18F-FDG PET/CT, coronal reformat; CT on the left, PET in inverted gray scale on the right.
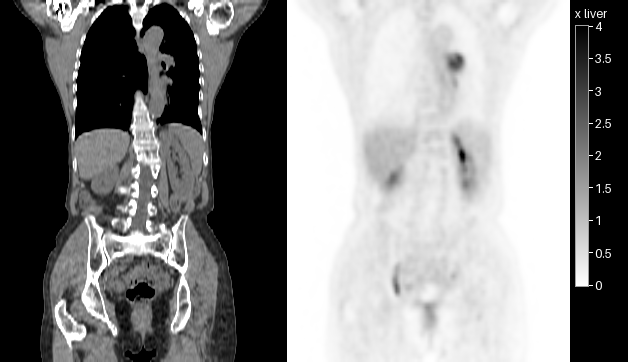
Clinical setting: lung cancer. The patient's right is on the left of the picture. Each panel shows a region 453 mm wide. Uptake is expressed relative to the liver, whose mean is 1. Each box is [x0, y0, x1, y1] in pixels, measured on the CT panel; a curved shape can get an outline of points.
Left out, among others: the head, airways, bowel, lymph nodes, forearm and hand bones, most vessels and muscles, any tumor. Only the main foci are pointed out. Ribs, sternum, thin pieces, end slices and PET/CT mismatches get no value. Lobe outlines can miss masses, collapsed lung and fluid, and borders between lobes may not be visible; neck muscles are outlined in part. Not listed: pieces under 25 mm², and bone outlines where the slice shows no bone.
The plane lies in the back part of the trunk.
| Structure | Location | Uptake |
|---|---|---|
| left kidney | [162, 131, 191, 199] | mean uptake 1.8 times the liver's |
| right kidney | [91, 169, 117, 192] | mean uptake 1.6 times the liver's |
| liver | [76, 128, 128, 180] | mean uptake on this slice 1.0 times the whole liver's mean |
| left lower lobe | [158, 81, 202, 133] | mean uptake 0.3 times the liver's |
| right lower lobe | [75, 50, 147, 136] | mean uptake 0.3 times the liver's |
| left upper lobe | [143, 3, 199, 89] | mean uptake 0.2 times the liver's |
| right upper lobe | [81, 6, 137, 61] and [140, 28, 144, 33] | mean uptake 0.2 times the liver's |
| spleen | [169, 125, 202, 174] | mean uptake 0.8 times the liver's |
| aorta | [143, 28, 162, 55] and [149, 90, 164, 114] | mean uptake 0.7 times the liver's |
| pulmonary artery | [160, 53, 172, 61] | - |
| left gluteus maximus | [200, 256, 218, 311] and [200, 334, 207, 349] | mean uptake 0.3 times the liver's |
| right gluteus maximus | [52, 275, 56, 283] | - |
| left gluteus medius | [186, 222, 204, 274] | mean uptake 0.3 times the liver's |
| right gluteus medius | [53, 222, 86, 299] | mean uptake 0.4 times the liver's |
| right gluteus minimus | [82, 268, 85, 277] and [78, 284, 82, 292] | - |
| left psoas | [160, 162, 168, 208] | - |
| right psoas | [127, 153, 132, 168] | - |
| left ilium and ischium | [168, 215, 190, 333] | mean uptake 0.5 times the liver's |
| right ilium, acetabulum and ischium | outline 86,215 93,215 95,224 101,228 101,249 104,253 106,264 99,271 97,283 107,320 111,321 111,324 116,328 115,336 108,327 107,321 91,314 82,299 88,264 89,237 85,221 | mean uptake 0.5 times the liver's |
| sacrum | [102, 231, 172, 264] | mean uptake 0.5 times the liver's |
| left clavicle | [189, 0, 202, 8] | - |
| right clavicle | [80, 0, 93, 5] | - |
| right femur | [55, 300, 85, 345] | mean uptake 0.3 times the liver's |
| left humerus | [209, 0, 232, 30] | mean uptake 0.2 times the liver's |
| right humerus | [46, 0, 71, 21] | mean uptake 0.2 times the liver's |
| left scapula | [205, 16, 218, 33] and [194, 3, 203, 18] | - |
| right scapula | [61, 3, 87, 30] | mean uptake 0.4 times the liver's |
| vertebrae (parts of 11 levels) | [126, 0, 151, 15] and [132, 16, 143, 27] and [136, 28, 139, 30] and [134, 97, 145, 111] and [132, 112, 151, 127] and [132, 128, 156, 146] and [135, 144, 159, 161] and [132, 165, 139, 177] and [151, 165, 158, 177] and [120, 181, 137, 196] and [151, 184, 157, 196] and [118, 200, 135, 214] and [148, 203, 156, 214] and [112, 218, 130, 227] and [146, 222, 164, 230] and [132, 231, 142, 236] | mean uptake 0.7 times the liver's |
| right ribs | [113, 0, 121, 2] and [91, 9, 101, 24] and [81, 34, 85, 43] and [77, 50, 79, 58] and [75, 62, 79, 68] and [73, 72, 77, 80] and [73, 84, 76, 93] and [74, 100, 75, 108] and [72, 128, 74, 139] and [73, 159, 75, 171] | - |
| left ribs | [152, 0, 161, 5] and [180, 12, 188, 21] and [195, 34, 198, 43] and [197, 50, 201, 58] and [199, 66, 202, 71] and [200, 78, 203, 83] and [199, 90, 202, 99] and [198, 106, 201, 118] and [203, 128, 205, 139] and [203, 153, 207, 164] | - |
Increased uptake in or close to the left kidney lies at [168, 137, 180, 171] and [178, 181, 179, 186]; highest among them: peak above 4 times the liver's mean, the top of the scale. Increased uptake in or close to the right kidney lies at [103, 175, 109, 183]; peak uptake 2.3 times the liver's mean.
Focal uptake in the chest, left of the midline, next to the left upper lobe, at [159, 53, 177, 74]: peak uptake 2.9 times the liver's mean.